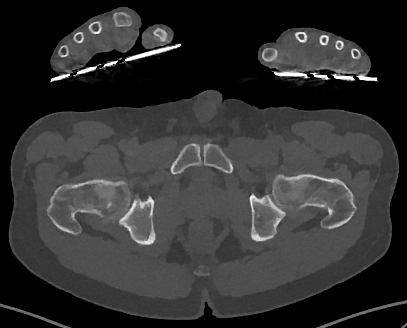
CT, axial slice, bone window.
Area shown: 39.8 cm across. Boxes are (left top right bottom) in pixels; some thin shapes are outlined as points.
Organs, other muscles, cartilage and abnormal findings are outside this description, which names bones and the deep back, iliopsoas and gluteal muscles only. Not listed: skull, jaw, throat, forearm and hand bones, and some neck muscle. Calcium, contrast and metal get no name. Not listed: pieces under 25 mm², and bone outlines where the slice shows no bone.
Pelvic level.
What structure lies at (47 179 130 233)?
Right femur.
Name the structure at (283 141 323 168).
Left iliopsoas.
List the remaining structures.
Right iliopsoas: (87 144 120 170)
Right pubic bone: (170 144 201 173)
Left femur: (273 173 356 229)
Coccyx or lowest sacrum: (197 265 207 275)
Right ischium: (119 197 155 245)
Left gluteus maximus: (216 228 358 294)
Left ischium: (250 193 285 242)
Right gluteus maximus: (47 232 186 297)
Left pubic bone: (203 142 232 173)